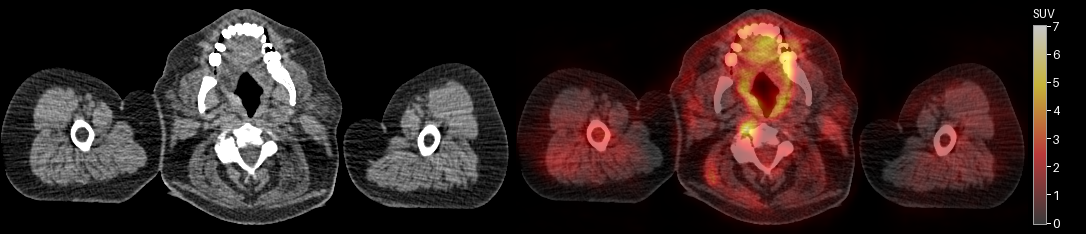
FDG PET/CT, transverse slice; CT on the left, PET fused with CT on the right.
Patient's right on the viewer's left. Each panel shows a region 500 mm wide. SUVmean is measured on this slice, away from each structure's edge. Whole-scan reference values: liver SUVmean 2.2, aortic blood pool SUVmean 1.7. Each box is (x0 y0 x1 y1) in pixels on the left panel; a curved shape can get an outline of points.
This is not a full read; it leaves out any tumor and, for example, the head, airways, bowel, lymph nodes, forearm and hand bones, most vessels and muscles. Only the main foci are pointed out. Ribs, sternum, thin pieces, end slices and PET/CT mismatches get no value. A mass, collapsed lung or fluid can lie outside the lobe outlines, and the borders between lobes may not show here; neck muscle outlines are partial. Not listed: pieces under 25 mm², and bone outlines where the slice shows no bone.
Level of the upper cervical spine.
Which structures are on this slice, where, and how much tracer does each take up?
| Structure | Location | Uptake |
|---|---|---|
| left humerus | (418 124 440 155) | mean SUV 1.6 |
| right humerus | (71 119 93 150) | mean SUV 2.5 |
| cervical vertebrae (parts of two levels) | (234 123 260 141) and (254 139 262 144) and (237 140 243 145) and outline 266,142 273,142 276,152 266,156 253,173 249,173 233,159 225,162 219,154 220,147 232,145 242,161 253,168 | mean SUV 1.6 |
An area of increased uptake lies at the level of the upper neck, over 4 cm in front of the spine, near the midline, covering (212 22 284 142); SUV up to 5.9 here. Focal uptake at the level of the upper neck, far right of the midline, at (193 173 198 181): SUV up to 3.2 here.